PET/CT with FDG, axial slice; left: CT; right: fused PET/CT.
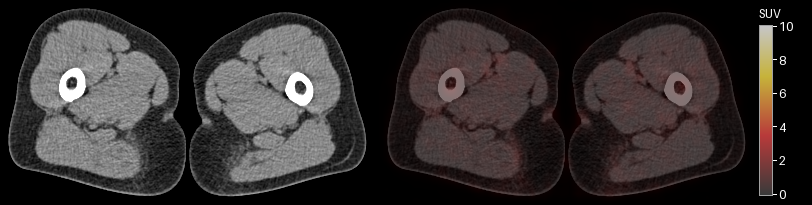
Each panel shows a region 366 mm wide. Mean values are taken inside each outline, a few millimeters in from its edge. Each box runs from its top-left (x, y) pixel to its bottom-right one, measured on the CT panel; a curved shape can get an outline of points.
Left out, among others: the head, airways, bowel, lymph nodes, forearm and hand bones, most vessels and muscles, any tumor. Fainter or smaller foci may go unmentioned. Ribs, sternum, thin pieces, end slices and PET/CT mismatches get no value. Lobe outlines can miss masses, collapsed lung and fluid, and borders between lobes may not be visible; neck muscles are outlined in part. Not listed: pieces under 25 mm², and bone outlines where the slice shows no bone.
Level of the upper thighs, below the pelvic bones.
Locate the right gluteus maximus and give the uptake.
At (42, 119) to (135, 175); SUVmean 0.4.
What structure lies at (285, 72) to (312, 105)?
Left femur, SUVmean 0.7.
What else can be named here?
Right femur: (59, 67) to (85, 101); SUVmean 0.7
Left gluteus maximus: (236, 120) to (329, 178); SUVmean 0.4